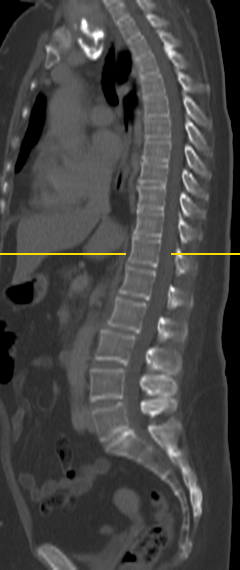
Sagittal CT along the spine; the yellow line, broken over the vertebra, marks the level of the next picture.
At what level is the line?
Level: T12.
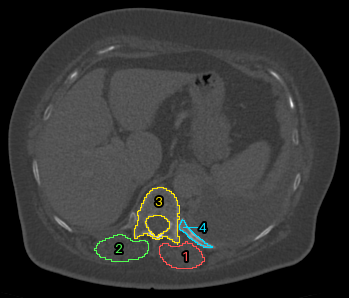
Transverse CT slice, bone window.
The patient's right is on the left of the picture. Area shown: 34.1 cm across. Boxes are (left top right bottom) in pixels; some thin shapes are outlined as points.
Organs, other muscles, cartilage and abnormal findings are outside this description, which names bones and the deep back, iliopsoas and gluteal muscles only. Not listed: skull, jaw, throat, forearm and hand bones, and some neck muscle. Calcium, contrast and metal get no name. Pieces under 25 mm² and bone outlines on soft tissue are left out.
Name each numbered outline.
1: left deep back muscles
2: right deep back muscles
3: T12 vertebra
4: left 12th rib
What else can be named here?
Left 8th rib: (290 97 293 108)
Left 9th rib: (293 131 298 144)
Left 10th rib: (293 174 299 190)
Left 11th rib: (253 226 272 240)
Right 8th rib: (65 72 76 82)
Right 9th rib: (43 106 51 119)
Right 10th rib: (32 161 39 185)
Right 11th rib: (54 217 71 231)
Right 12th rib: (125 212 136 227)